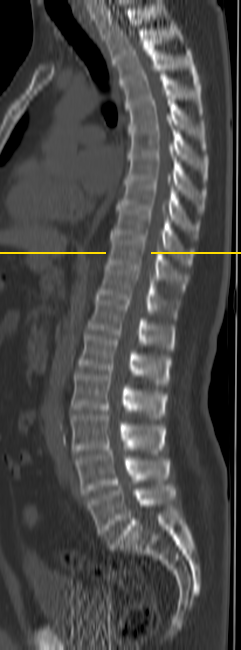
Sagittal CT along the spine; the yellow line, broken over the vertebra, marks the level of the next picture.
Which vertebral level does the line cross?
The line runs through the body of T10.
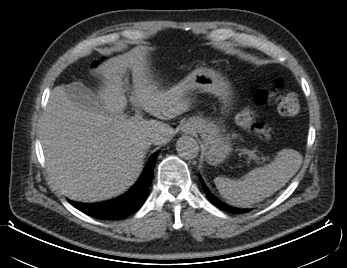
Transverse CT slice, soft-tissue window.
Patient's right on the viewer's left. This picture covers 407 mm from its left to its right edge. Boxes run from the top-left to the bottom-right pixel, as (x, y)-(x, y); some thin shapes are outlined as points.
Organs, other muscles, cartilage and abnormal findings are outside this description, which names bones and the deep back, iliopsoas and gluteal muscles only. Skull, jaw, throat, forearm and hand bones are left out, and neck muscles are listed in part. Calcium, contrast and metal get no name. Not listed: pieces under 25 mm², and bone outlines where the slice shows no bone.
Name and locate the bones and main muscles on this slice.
The part of T9 is at (174, 206)-(180, 227). T10 vertebra at (152, 156)-(199, 209). Left 7th rib at (301, 79)-(309, 95). Left 8th rib at (308, 127)-(314, 145). Left 9th rib: outline (294, 182) (297, 183) (295, 188) (285, 199) (265, 212) (257, 214) (268, 208). The left 10th rib is at outline (192, 185) (195, 186) (199, 194) (210, 205) (224, 216) (218, 216) (201, 206) (199, 200) (191, 190). The right 7th rib is at (42, 89)-(48, 105). Right 8th rib: (36, 142)-(43, 164). The right 9th rib is at (64, 203)-(102, 225). Right 10th rib at outline (155, 186) (158, 189) (158, 193) (150, 209) (141, 216) (137, 216) (137, 213) (149, 199). The left deep back muscles are at (181, 206)-(227, 235). Right deep back muscles: (129, 208)-(171, 237).